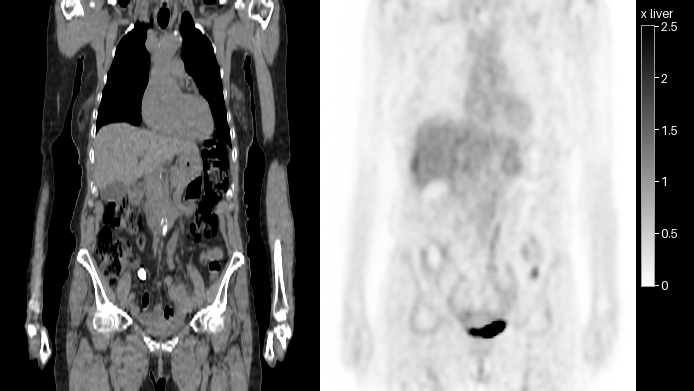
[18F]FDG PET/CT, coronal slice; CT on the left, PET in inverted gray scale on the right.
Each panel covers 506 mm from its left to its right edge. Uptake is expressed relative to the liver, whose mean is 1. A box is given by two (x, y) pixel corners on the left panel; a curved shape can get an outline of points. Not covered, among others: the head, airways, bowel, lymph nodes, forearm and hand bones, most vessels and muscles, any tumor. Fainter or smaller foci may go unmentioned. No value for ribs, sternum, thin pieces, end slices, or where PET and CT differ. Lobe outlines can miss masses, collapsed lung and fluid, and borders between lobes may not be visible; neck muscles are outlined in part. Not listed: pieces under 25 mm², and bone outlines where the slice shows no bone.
The plane lies in the middle of the trunk.
The urinary bladder is at (146, 322)-(183, 337), peak above 2.5 times the liver's mean, the top of the scale. Gallbladder (101, 181)-(127, 202): mean uptake 0.3 times the liver's. Liver, (94, 122)-(191, 190), mean uptake on this slice 1.0 times the whole liver's mean. Right lower lobe: (118, 119)-(139, 124) and (97, 125)-(100, 130). Right middle lobe (97, 81)-(147, 124): mean uptake 0.3 times the liver's. Left upper lobe (180, 13)-(229, 143): mean uptake 0.2 times the liver's. The right upper lobe is at (108, 22)-(148, 83), mean uptake 0.2 times the liver's. Pancreas (146, 175)-(161, 196) and (170, 169)-(177, 184): mean uptake 0.7 times the liver's. Stomach (176, 147)-(202, 187) and (135, 194)-(142, 202): mean uptake 0.8 times the liver's. Myocardium: outline (182, 94) (197, 94) (209, 106) (213, 119) (213, 130) (210, 137) (206, 137) (205, 140) (189, 140) (188, 137) (184, 137) (181, 134) (181, 131) (174, 124) (171, 106) (176, 109) (185, 130) (188, 131) (189, 135) (193, 135) (194, 138) (202, 138) (203, 135) (207, 134) (209, 127) (208, 116) (203, 103) (199, 102) (198, 99) (184, 99). Right atrium (140, 81)-(165, 130): mean uptake 0.7 times the liver's. Left ventricle (173, 94)-(208, 137): mean uptake 0.6 times the liver's. Right ventricle (158, 106)-(183, 137): mean uptake 0.7 times the liver's. The aorta is at (151, 34)-(181, 99) and (162, 210)-(167, 230), mean uptake 0.7 times the liver's. The left iliac artery is at (187, 266)-(192, 274). Right external iliac artery at (129, 294)-(133, 299). The left external iliac or femoral vein is at (192, 297)-(196, 309). The right external iliac or femoral vein is at (126, 300)-(131, 309). Pulmonary artery (169, 59)-(183, 80): mean uptake 0.7 times the liver's. Left gluteus medius (235, 269)-(246, 312): mean uptake 0.2 times the liver's. Right gluteus medius (69, 272)-(84, 315): mean uptake 0.3 times the liver's. Left gluteus minimus at (228, 275)-(239, 315). Right gluteus minimus: (81, 269)-(93, 315). Left iliopsoas (191, 266)-(226, 306) and (211, 332)-(228, 352): mean uptake 0.3 times the liver's. Right iliopsoas, (97, 272)-(128, 309) and (94, 335)-(108, 349), mean uptake 0.3 times the liver's. The left ilium and acetabulum are at outline (233, 253) (241, 253) (243, 262) (237, 268) (234, 268) (229, 275) (229, 281) (226, 285) (225, 309) (223, 312) (215, 312) (214, 315) (211, 315) (208, 319) (207, 327) (201, 327) (200, 331) (194, 331) (190, 322) (201, 310) (206, 310) (207, 307) (213, 306), mean uptake 0.4 times the liver's. The left pubic bone is at (162, 338)-(177, 352). Right ilium and acetabulum outline (79, 250) (87, 250) (90, 262) (108, 302) (112, 303) (112, 306) (116, 307) (117, 310) (122, 310) (131, 319) (131, 324) (128, 324) (127, 327) (116, 327) (113, 318) (105, 315) (101, 309) (97, 309) (91, 272) (82, 262) (79, 262): mean uptake 0.5 times the liver's. Right pubic bone at (144, 338)-(158, 349). The left clavicle is at (221, 0)-(225, 2). Right clavicle: (108, 0)-(115, 2). The left femur is at (208, 316)-(223, 334). The right femur is at (93, 313)-(114, 331), mean uptake 0.3 times the liver's. Left humerus, (249, 0)-(273, 27), mean uptake 0.2 times the liver's. Right humerus, (61, 0)-(82, 18), mean uptake 0.2 times the liver's. Left scapula at (236, 0)-(243, 8). The right ribs are at (126, 25)-(133, 33) and (113, 50)-(115, 55) and (104, 75)-(106, 83) and (98, 94)-(101, 102) and (94, 109)-(96, 118) and (91, 125)-(95, 137) and (90, 150)-(93, 162) and (91, 181)-(94, 190). Left ribs: (195, 25)-(203, 33) and (213, 44)-(215, 52) and (220, 69)-(222, 77) and (223, 91)-(226, 99) and (227, 113)-(229, 121) and (230, 128)-(234, 140) and (233, 150)-(236, 162) and (228, 185)-(233, 196).